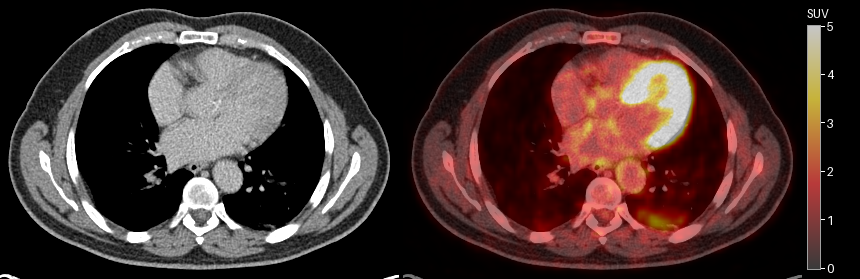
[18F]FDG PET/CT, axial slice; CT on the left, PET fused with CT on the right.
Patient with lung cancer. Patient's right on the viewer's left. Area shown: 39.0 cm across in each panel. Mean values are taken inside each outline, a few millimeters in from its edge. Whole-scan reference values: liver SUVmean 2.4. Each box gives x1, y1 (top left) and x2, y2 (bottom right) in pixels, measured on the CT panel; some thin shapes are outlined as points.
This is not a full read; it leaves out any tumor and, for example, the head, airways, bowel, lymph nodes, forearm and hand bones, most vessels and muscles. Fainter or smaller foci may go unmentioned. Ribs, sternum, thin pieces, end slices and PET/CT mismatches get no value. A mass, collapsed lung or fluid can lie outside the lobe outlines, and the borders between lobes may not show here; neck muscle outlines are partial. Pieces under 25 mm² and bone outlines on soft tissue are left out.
Thoracic level.
| Structure | Location | Uptake |
|---|---|---|
| left lower lobe | x1=224 y1=147 x2=323 y2=229 | SUVmean 1.0 outside the focus, below the liver |
| right lower lobe | x1=87 y1=157 x2=192 y2=230 | SUVmean 0.8, well below the liver |
| right middle lobe | x1=76 y1=45 x2=177 y2=179 | SUVmean 0.5, well below the liver |
| left upper lobe | x1=256 y1=67 x2=323 y2=153 | SUVmean 0.8, well below the liver |
| myocardium | outline 251,63 272,65 283,76 287,90 283,118 274,132 257,144 247,144 242,139 261,130 275,112 278,94 271,77 264,72 251,73 230,98 218,98 213,93 236,71 | above SUV 5, the top of the scale |
| left atrium | x1=165 y1=117 x2=241 y2=162 | SUVmean 1.9, below the liver |
| right atrium | x1=147 y1=68 x2=183 y2=126 | SUVmean 1.5, below the liver |
| left ventricle | x1=211 y1=73 x2=277 y2=138 | SUVmean 3.2, above the liver |
| right ventricle | x1=178 y1=48 x2=254 y2=92 | SUVmean 1.7, below the liver |
| aorta | x1=213 y1=160 x2=243 y2=193 and x1=185 y1=94 x2=207 y2=115 | SUVmean 1.9, below the liver |
| left deep back muscles | x1=205 y1=228 x2=244 y2=250 | SUVmean 1.0 |
| right deep back muscles | x1=156 y1=228 x2=194 y2=250 | SUVmean 1.1 |
| left scapula | outline 355,153 359,156 358,170 334,202 323,211 346,178 | - |
| right scapula | outline 40,152 43,152 48,157 54,181 63,193 75,203 76,208 60,194 49,174 41,166 | - |
| sternum | x1=180 y1=31 x2=217 y2=43 | - |
| vertebrae (parts of three levels) | x1=196 y1=179 x2=215 y2=192 and x1=184 y1=197 x2=187 y2=206 and x1=208 y1=214 x2=217 y2=223 and x1=184 y1=216 x2=194 y2=223 and x1=184 y1=222 x2=217 y2=235 and x1=196 y1=237 x2=203 y2=243 | - |
| right ribs | outline 127,42 130,50 111,59 93,77 89,86 85,89 85,83 94,70 and x1=67 y1=134 x2=77 y2=182 and x1=84 y1=203 x2=110 y2=232 and x1=171 y1=205 x2=184 y2=225 and x1=128 y1=233 x2=149 y2=241 | - |
| left ribs | x1=267 y1=46 x2=309 y2=86 and x1=324 y1=122 x2=332 y2=153 and x1=310 y1=173 x2=327 y2=207 and x1=217 y1=204 x2=239 y2=228 and x1=265 y1=225 x2=297 y2=243 | - |
A focus of increased uptake lies in the left lower lobe, at x1=248 y1=218 x2=258 y2=225; peak SUV 3.5 in this picture.